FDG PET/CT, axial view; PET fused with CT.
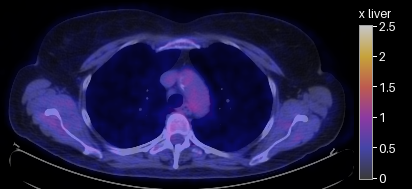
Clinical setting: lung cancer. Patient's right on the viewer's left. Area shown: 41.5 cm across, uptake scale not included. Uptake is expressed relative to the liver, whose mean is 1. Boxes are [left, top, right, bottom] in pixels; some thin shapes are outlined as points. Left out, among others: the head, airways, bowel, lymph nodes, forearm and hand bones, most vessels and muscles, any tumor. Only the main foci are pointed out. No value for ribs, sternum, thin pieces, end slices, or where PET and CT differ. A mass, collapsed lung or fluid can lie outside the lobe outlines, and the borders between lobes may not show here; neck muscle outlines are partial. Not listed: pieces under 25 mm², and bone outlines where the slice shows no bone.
Chest.
Anatomy and uptake:
Left upper lobe: [190, 44, 271, 150]; mean uptake 0.2 times the liver's
Right upper lobe: [86, 44, 179, 147]; mean uptake 0.3 times the liver's
Aorta: [178, 71, 208, 112]; mean uptake 0.7 times the liver's
Left deep back muscles: [181, 150, 203, 163]
Right deep back muscles: [149, 151, 171, 164]
Left scapula: outline 297,115 304,115 307,119 305,121 296,121 289,134 270,149 267,159 250,163 254,156 263,152 287,134
Right scapula: outline 50,108 54,108 58,112 63,126 71,134 85,144 98,149 101,155 96,152 84,153 82,144 62,127 58,117 45,113
Sternum: [162, 39, 198, 49]
Vertebrae (parts of two levels): [167, 114, 189, 135] and outline 169,132 172,133 168,139 171,144 181,145 186,136 189,144 177,153 168,147 151,153 150,150 164,141 and [193, 149, 200, 153] and [173, 151, 179, 167]
Right ribs: [119, 41, 135, 49] and [83, 75, 90, 89] and [82, 110, 90, 127] and outline 164,130 166,136 148,150 124,155 112,150 112,148 128,149 145,144 158,137
Left ribs: [224, 41, 239, 48] and [268, 78, 274, 96] and [260, 118, 272, 139] and outline 190,133 204,145 227,153 230,156 206,152 191,141 189,138